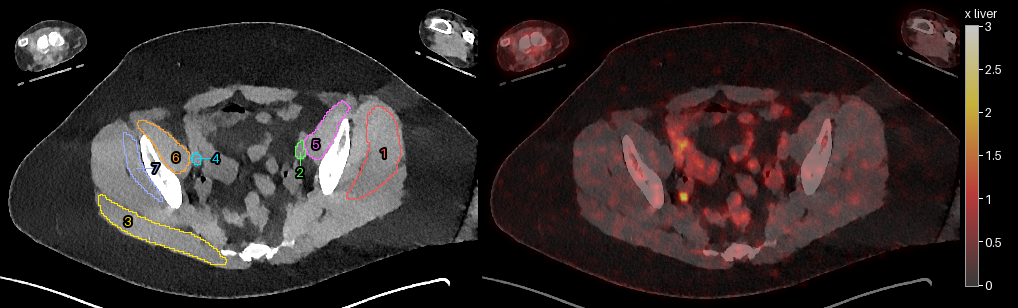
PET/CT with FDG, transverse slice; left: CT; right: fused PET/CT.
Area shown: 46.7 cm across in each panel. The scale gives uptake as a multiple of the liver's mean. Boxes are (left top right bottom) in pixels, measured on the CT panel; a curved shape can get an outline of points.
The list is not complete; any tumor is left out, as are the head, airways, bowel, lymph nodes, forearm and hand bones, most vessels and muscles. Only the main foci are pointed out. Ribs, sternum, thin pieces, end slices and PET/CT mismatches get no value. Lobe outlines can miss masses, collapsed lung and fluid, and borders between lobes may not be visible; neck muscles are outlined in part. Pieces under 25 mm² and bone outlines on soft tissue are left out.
Pelvic level.
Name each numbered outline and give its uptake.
1: left gluteus medius, mean uptake 0.2 times the liver's
2: left external iliac vein
3: right gluteus maximus, mean uptake 0.2 times the liver's
4: right external iliac vein
5: left iliopsoas, mean uptake 0.2 times the liver's
6: right iliopsoas, mean uptake 0.2 times the liver's
7: right gluteus minimus, mean uptake 0.3 times the liver's
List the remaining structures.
Left external iliac artery: (298 131 306 139)
Right external iliac artery: (189 142 196 153)
Left gluteus maximus: outline 394,174 399,174 402,179 402,193 393,207 349,228 311,253 297,250 301,239 324,217 359,202; mean uptake 0.2 times the liver's
Right gluteus medius: (93 134 142 208); mean uptake 0.2 times the liver's
Left gluteus minimus: (346 115 366 179); mean uptake 0.2 times the liver's
Left ilium: (319 119 350 195); mean uptake 0.4 times the liver's
Right ilium: (141 136 180 209); mean uptake 0.5 times the liver's
Sacrum: outline 285,240 293,242 290,246 282,246 269,259 266,255 261,255 245,261 240,255 222,253 224,250 241,253 251,245 277,248; mean uptake 0.5 times the liver's